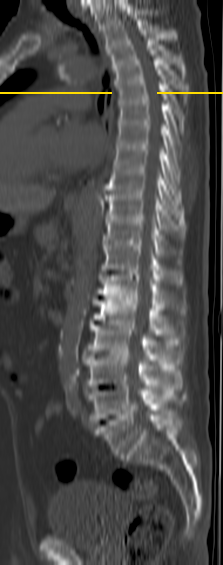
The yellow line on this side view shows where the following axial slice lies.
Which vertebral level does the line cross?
The line runs through the body of T5.
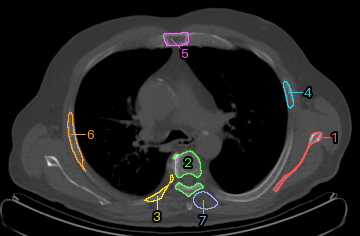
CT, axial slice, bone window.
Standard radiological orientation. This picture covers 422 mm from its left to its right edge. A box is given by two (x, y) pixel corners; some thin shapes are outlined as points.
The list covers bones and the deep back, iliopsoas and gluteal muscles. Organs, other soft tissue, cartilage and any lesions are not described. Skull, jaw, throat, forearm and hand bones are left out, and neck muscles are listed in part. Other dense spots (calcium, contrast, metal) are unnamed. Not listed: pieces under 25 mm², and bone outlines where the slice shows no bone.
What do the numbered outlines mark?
1: left scapula
2: T5 vertebra
3: right 6th rib
4: left 5th rib
5: sternum
6: right 5th rib
7: left deep back muscles
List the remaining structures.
Part of T4: (186, 203)-(191, 209)
Left 4th rib: (253, 48)-(273, 65)
Left 6th rib: outline (291, 138) (282, 167) (273, 182) (259, 196) (247, 201) (226, 200) (216, 196) (215, 190) (237, 195) (256, 189) (278, 168) (282, 152)
Right 4th rib: (85, 53)-(105, 70)
Right scapula: outline (45, 156) (55, 157) (71, 180) (108, 202) (102, 204) (94, 194) (71, 182) (60, 168) (49, 166)
Right deep back muscles: (157, 192)-(184, 210)